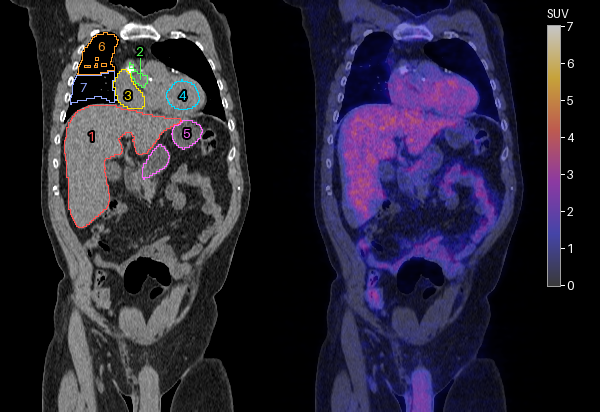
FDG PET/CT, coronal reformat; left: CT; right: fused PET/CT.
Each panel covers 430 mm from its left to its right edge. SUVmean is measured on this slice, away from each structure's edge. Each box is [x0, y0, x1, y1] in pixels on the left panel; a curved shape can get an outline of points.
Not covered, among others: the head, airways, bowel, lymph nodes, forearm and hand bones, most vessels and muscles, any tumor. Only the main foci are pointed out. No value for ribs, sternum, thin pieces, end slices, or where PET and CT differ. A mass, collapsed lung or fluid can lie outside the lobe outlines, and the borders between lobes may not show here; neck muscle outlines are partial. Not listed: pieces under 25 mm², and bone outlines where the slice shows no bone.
The plane lies in the middle of the trunk.
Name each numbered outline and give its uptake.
1: liver, SUVmean 2.6
2: aorta
3: right atrium, SUVmean 2.2, below the liver
4: left ventricle, SUVmean 2.5, similar to the liver
5: stomach, SUVmean 1.4, below the liver
6: right upper lobe, SUVmean 0.6, well below the liver
7: right middle lobe, SUVmean 0.7, well below the liver
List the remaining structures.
Gallbladder: [105, 163, 120, 181]; SUVmean 1.0, well below the liver
Right lower lobe: outline 95,97 100,97 108,102 85,104 72,111 65,121 66,112 72,103 94,99
Left upper lobe: outline 168,39 191,41 203,54 217,84 223,119 218,115 203,111 207,104 207,94 199,81 181,70 165,65 153,53 151,50 152,45 163,43; SUVmean 0.5, well below the liver
Pancreas: [142, 178, 157, 198]
Myocardium: [154, 75, 205, 115]; SUVmean 2.5, similar to the liver
Right ventricle: [143, 92, 159, 113]; SUVmean 2.2, below the liver
Portal and splenic vein: [124, 133, 130, 138]
Junction of the right ventricular outflow tract and the main pulmonary artery: [145, 60, 169, 83]; SUVmean 1.7, below the liver
Sternum: [125, 24, 158, 40]
Right ribs: [91, 30, 97, 36] and [79, 45, 83, 53] and [73, 62, 77, 68] and [68, 77, 72, 85] and [65, 94, 69, 102] and [60, 110, 65, 123] and [55, 135, 58, 143] and [54, 157, 56, 166] and [54, 185, 57, 194]
Left ribs: [173, 32, 183, 38] and [196, 43, 201, 50] and [209, 60, 212, 68] and [217, 81, 221, 89] and [222, 99, 226, 108] and [228, 120, 233, 130] and [229, 146, 234, 158]